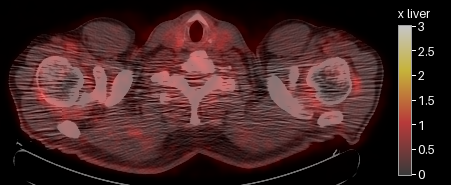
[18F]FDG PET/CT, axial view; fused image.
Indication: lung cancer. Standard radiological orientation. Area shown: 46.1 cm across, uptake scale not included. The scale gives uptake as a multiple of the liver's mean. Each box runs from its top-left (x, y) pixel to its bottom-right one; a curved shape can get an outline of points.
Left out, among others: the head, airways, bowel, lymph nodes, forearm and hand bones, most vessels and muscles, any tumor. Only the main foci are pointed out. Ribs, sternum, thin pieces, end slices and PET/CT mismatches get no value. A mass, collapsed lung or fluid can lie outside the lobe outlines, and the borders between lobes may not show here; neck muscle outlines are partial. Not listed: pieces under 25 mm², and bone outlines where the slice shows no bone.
The slice passes through the thoracic inlet.
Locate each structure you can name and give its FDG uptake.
Right thyroid lobe at (177, 33) to (181, 45). Left deep back muscles, (201, 95) to (222, 123), mean uptake 0.5 times the liver's. Right deep back muscles, (164, 93) to (186, 125), mean uptake 0.4 times the liver's. Left clavicle, (268, 75) to (311, 116), mean uptake 0.3 times the liver's. Right clavicle (102, 70) to (131, 106): mean uptake 0.4 times the liver's. Left humerus (307, 57) to (351, 105): mean uptake 0.3 times the liver's. Right humerus, (37, 57) to (83, 106), mean uptake 0.3 times the liver's. The left scapula is at (318, 110) to (341, 126) and (289, 66) to (298, 86) and (288, 88) to (315, 105), mean uptake 0.5 times the liver's. The right scapula is at (71, 67) to (107, 107) and (58, 120) to (79, 137), mean uptake 0.4 times the liver's. The vertebrae (parts of four levels) are at (191, 51) to (206, 56) and (167, 58) to (230, 72) and outline (166, 74) (183, 78) (194, 92) (212, 78) (230, 79) (234, 87) (231, 90) (213, 88) (207, 92) (197, 103) (198, 123) (192, 124) (190, 99) (180, 88) (160, 83) and (160, 93) to (169, 103), mean uptake 0.6 times the liver's. Right rib at (151, 72) to (166, 82).